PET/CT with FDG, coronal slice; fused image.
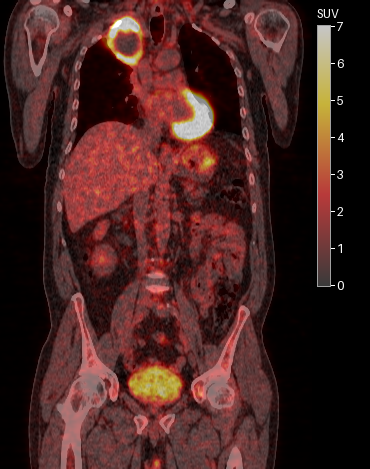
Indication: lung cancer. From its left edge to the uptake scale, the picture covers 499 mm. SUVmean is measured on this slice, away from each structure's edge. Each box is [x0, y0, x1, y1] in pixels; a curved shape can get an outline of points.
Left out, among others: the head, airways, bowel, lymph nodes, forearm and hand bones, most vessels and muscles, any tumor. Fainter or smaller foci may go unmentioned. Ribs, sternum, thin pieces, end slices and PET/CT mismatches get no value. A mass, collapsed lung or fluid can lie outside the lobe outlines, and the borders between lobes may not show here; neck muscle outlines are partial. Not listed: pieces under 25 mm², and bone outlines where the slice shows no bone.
The plane lies in the middle of the trunk.
| Structure | Location | Uptake |
|---|---|---|
| bladder | [128, 366, 180, 404] | SUV up to 6.5 here |
| right kidney | [92, 244, 116, 275] and [93, 219, 109, 239] | mean SUV 1.7, similar to the liver |
| liver | [63, 122, 156, 232] | mean SUV 2.0 |
| lower lobe of the right lung | outline 129,114 137,114 129,123 122,123 121,121 99,121 94,123 81,133 75,143 77,122 88,118 112,118 113,116 128,116 | - |
| middle lobe of the right lung | [77, 88, 137, 121] | mean SUV 0.5, well below the liver |
| upper lobe of the left lung | [178, 26, 240, 132] | mean SUV 0.4, well below the liver |
| upper lobe of the right lung | [80, 41, 129, 89] | mean SUV 0.5, well below the liver |
| pancreas | [188, 188, 208, 205] | mean SUV 1.1, below the liver |
| stomach with its contents | [167, 146, 213, 181] | mean SUV 2.3, above the liver |
| heart muscle | outline 190,99 198,101 205,107 211,120 211,128 203,136 188,140 177,136 173,132 173,128 175,126 182,131 196,131 202,127 202,116 199,111 186,104 186,101 | above the display maximum of SUV 7 |
| left atrium | [146, 94, 185, 125] | mean SUV 1.8, similar to the liver |
| right atrium | [145, 114, 160, 127] | mean SUV 1.6, below the liver |
| left ventricle | [175, 105, 201, 130] | mean SUV 6.5, well above the liver |
| aorta | [155, 193, 170, 252] and [155, 51, 179, 70] | mean SUV 1.5, below the liver |
| left iliac artery | outline 167,300 178,311 179,322 176,317 173,314 171,314 167,309 and [179, 328, 187, 348] | - |
| right iliac artery | [133, 315, 142, 324] | - |
| left iliac vein | [149, 300, 167, 316] | mean SUV 1.1, below the liver |
| left external iliac vein | [188, 353, 195, 367] | - |
| right common iliac vein | [134, 293, 148, 320] | mean SUV 1.4, below the liver |
| right iliac vein | [122, 326, 132, 352] | - |
| IVC | [132, 165, 148, 269] and [141, 122, 160, 155] and [141, 289, 146, 292] | mean SUV 1.4, below the liver |
| portal or splenic vein | [183, 188, 189, 194] | - |
| pulmonary artery | [152, 71, 181, 87] | mean SUV 1.6, below the liver |
| left gluteus medius | [244, 321, 265, 395] | mean SUV 0.8 |
| right gluteus medius | [42, 304, 74, 399] | mean SUV 0.9 |
| left gluteus minimus | [233, 336, 249, 399] | mean SUV 0.8 |
| right gluteus minimus | outline 76,321 81,332 81,350 76,362 76,369 62,387 65,380 66,364 72,352 | mean SUV 0.8 |
| left iliopsoas muscle | outline 177,291 182,293 194,311 196,324 201,334 201,342 204,345 217,343 221,340 235,319 231,335 217,356 215,363 209,369 200,370 197,367 196,358 185,342 179,320 and [216, 415, 231, 438] | mean SUV 0.9 |
| right iliopsoas muscle | outline 131,283 135,283 135,295 128,335 114,356 114,361 107,367 97,355 85,319 89,321 97,336 107,336 112,327 112,313 115,309 115,304 124,289 and [82, 422, 85, 427] | mean SUV 0.9 |
| left iliac bone and acetabulum | outline 240,306 245,306 248,310 248,316 235,341 231,365 229,366 229,376 222,382 213,382 207,392 207,397 197,402 190,395 191,383 204,371 210,370 216,365 235,329 | mean SUV 1.9 |
| left pubis | [159, 413, 173, 432] | mean SUV 1.5 |
| right iliac bone and acetabulum | outline 75,293 79,293 82,298 83,320 90,336 93,350 101,363 109,368 117,379 118,395 114,400 110,399 106,384 102,384 95,378 82,378 80,376 79,371 82,367 82,330 80,329 80,321 77,318 75,304 71,299 71,296 | mean SUV 1.6 |
| right pubis | [134, 415, 147, 434] | mean SUV 1.6 |
| left clavicle | [224, 0, 234, 8] | - |
| right clavicle | [79, 0, 88, 3] and [52, 0, 59, 3] | - |
| left femur | [207, 383, 233, 408] and [226, 446, 242, 468] | mean SUV 1.1 |
| right femur | [57, 375, 106, 468] | mean SUV 1.1 |
| left humerus | [253, 9, 288, 52] | mean SUV 0.7 |
| right humerus | [24, 6, 58, 76] | mean SUV 0.8 |
| left scapula | [244, 11, 253, 23] | mean SUV 1.4 |
| right scapula | [30, 0, 48, 5] and [63, 6, 70, 16] | mean SUV 1.2 |
| vertebrae (parts of two levels) | [148, 272, 162, 277] and [146, 285, 167, 292] | - |
| right ribs | [110, 21, 120, 27] and [92, 36, 100, 42] and [80, 47, 86, 53] and [75, 62, 81, 70] and [74, 81, 79, 89] and [72, 99, 76, 110] and [70, 118, 76, 130] and [65, 143, 70, 153] and [59, 169, 62, 177] and [57, 201, 60, 211] and [62, 238, 64, 245] | - |
| left ribs | [192, 24, 201, 31] and [212, 38, 218, 44] and [226, 51, 234, 59] and [235, 68, 240, 76] and [237, 86, 243, 97] and [240, 107, 245, 117] and [243, 128, 248, 140] and [244, 148, 250, 160] and [249, 173, 253, 183] and [252, 203, 255, 211] | - |
Increased uptake in the chest, right of the midline, next to the upper lobe of the right lung covers [101, 15, 143, 67] (peak above the display maximum of SUV 7). There is a focus of increased uptake in the region below the hip bones, near the midline (SUV up to 4.3 here), at [155, 461, 156, 464].